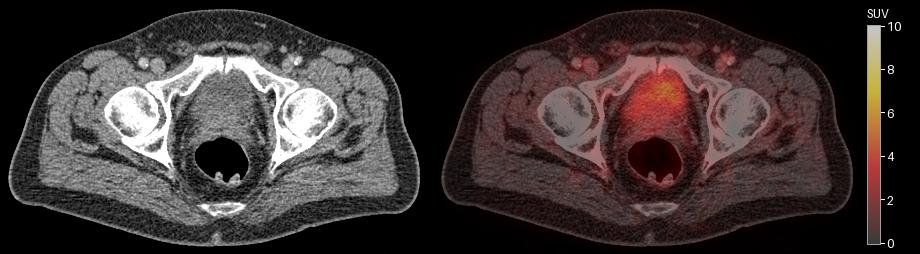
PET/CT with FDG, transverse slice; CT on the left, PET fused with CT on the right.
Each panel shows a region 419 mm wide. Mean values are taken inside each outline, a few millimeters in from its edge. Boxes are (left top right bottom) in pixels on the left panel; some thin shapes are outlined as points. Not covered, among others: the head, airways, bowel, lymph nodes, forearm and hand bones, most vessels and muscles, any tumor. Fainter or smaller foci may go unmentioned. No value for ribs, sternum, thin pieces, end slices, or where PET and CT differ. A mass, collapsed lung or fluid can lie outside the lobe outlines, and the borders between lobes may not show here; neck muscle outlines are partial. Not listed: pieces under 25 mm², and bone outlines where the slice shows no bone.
Pelvic level.
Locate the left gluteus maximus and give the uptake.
At (252 148 392 218); SUVmean 0.5.
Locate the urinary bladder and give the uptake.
At (192 74 253 114); peak SUV 5.2 in this picture.
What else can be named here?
Right iliopsoas: (98 57 137 79); SUVmean 0.7
Left femoral vein: (281 59 292 71)
Left iliopsoas: (304 59 337 84); SUVmean 0.7
Right femoral artery: (138 57 148 67)
Left hip bone: outline 241,56 252,57 275,76 297,83 294,93 289,98 292,95 289,93 281,102 280,113 283,112 293,131 314,139 305,150 284,159 274,168 270,167 270,162 276,147 275,99 268,91 255,87 241,71 226,70 229,57; SUVmean 0.9
Right femur: (103 86 159 137); SUVmean 0.4
Right gluteus minimus: outline 81,112 86,112 95,127 100,129 112,144 104,144 99,141 91,131 79,124 78,116
Sacrum: (201 202 243 215)
Left gluteus medius: (346 122 372 155); SUVmean 0.7
Right gluteus maximus: (42 146 198 224); SUVmean 0.5
Right hip bone: outline 195,56 220,57 221,67 202,79 191,93 178,96 172,102 166,132 166,152 171,164 167,167 151,156 136,152 122,139 145,132 155,121 156,111 161,113 161,102 147,93 147,83 177,76 192,64; SUVmean 1.1
Right femoral vein: (150 59 165 73)
Left gluteus minimus: (344 100 357 131)
Left femoral artery: (293 56 302 64)
Left femur: (283 88 337 140); SUVmean 0.5
Right gluteus medius: (47 103 88 148); SUVmean 0.7
On PET there is increased uptake at (211 80 247 103), in or next to the urinary bladder (peak SUV 5.2 in this picture).